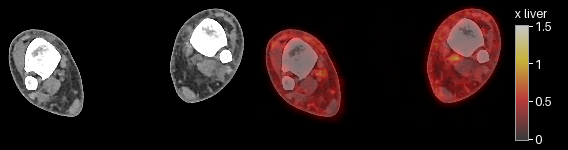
FDG PET/CT, axial slice; CT on the left, PET fused with CT on the right.
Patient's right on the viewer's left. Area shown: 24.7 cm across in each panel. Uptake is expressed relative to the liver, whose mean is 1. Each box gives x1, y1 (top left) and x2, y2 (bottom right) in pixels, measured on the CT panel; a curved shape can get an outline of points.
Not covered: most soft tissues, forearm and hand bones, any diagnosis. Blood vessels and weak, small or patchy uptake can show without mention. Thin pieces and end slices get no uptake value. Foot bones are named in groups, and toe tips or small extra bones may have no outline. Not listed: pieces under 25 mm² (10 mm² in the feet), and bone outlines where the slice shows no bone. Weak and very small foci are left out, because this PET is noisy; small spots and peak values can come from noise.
The slice passes through the lower legs.
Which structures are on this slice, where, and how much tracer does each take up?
Structures:
- Left fibula: x1=219 y1=48 x2=232 y2=63
- Right fibula: x1=24 y1=74 x2=37 y2=90
- Left tibia: x1=190 y1=17 x2=228 y2=58; mean uptake 0.1 times the liver's
- Right tibia: x1=24 y1=37 x2=60 y2=79; mean uptake 0.1 times the liver's